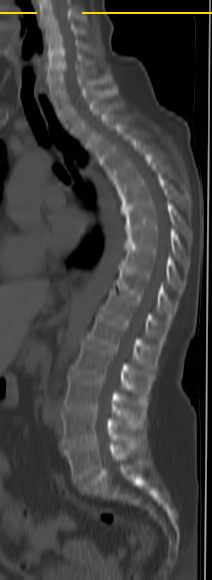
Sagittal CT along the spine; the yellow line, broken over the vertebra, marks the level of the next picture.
Level: C2.
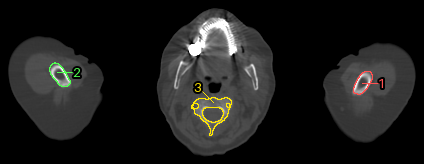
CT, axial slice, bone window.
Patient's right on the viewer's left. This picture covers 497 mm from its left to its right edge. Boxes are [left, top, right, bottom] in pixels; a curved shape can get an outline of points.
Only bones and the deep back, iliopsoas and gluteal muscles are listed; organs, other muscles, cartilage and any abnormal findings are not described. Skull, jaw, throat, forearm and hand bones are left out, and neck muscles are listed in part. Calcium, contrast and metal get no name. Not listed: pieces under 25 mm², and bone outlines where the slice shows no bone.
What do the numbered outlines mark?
1: left humerus
2: right humerus
3: C2 vertebra